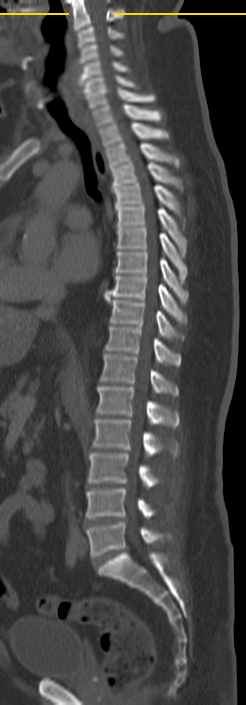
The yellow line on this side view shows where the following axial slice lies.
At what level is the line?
Level: C2.
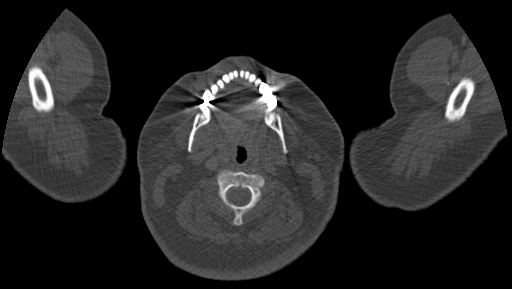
Axial CT, bone window.
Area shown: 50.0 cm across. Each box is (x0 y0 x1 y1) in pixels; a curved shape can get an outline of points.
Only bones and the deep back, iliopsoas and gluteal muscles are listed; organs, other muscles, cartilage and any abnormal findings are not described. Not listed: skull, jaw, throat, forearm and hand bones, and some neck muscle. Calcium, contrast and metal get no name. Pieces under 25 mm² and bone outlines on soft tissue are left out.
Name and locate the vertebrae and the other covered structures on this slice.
| Structure | Location |
|---|---|
| C2 vertebra | (217 171 263 225) |
| left humerus | (444 77 474 123) |
| right humerus | (28 65 54 114) |